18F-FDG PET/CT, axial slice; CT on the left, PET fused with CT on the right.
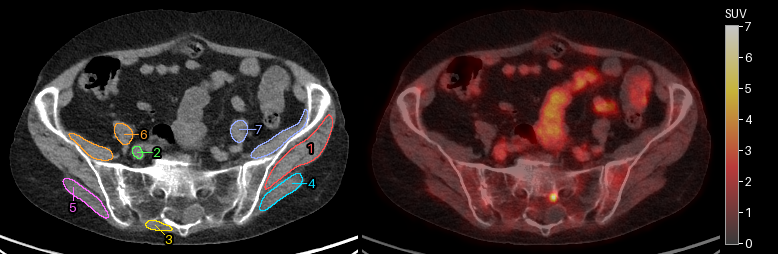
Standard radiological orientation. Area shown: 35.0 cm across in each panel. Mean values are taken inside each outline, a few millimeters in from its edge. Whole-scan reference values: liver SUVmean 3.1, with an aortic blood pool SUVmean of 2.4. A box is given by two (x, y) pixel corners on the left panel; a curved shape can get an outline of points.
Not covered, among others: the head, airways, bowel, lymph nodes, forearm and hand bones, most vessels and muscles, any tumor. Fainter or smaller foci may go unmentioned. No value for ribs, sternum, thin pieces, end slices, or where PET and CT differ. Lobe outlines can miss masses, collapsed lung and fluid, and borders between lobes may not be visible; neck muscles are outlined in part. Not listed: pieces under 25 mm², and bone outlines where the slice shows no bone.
Pelvis.
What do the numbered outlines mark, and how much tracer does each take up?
1: left gluteus medius, mean SUV 0.9
2: right iliac vein
3: right paraspinal muscles
4: left gluteus maximus, mean SUV 0.8
5: right gluteus maximus, mean SUV 0.9
6: right psoas and iliacus, mean SUV 0.8
7: left psoas and iliacus, mean SUV 0.8
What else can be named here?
Left iliac artery: (229, 145)-(237, 152)
Left iliac vein: (212, 148)-(228, 160)
Right gluteus medius: outline (32, 122) (40, 125) (87, 169) (96, 181) (97, 191) (42, 153) (30, 131); mean SUV 0.8
Left iliac bone: outline (309, 83) (317, 84) (327, 92) (329, 106) (322, 118) (290, 142) (268, 168) (249, 216) (240, 223) (234, 221) (243, 165) (271, 156) (301, 129) (309, 113) (306, 88); mean SUV 1.4
Right iliac bone: outline (48, 87) (57, 89) (59, 128) (92, 159) (120, 166) (120, 187) (128, 201) (125, 206) (128, 224) (120, 224) (111, 215) (97, 176) (87, 161) (41, 120) (35, 100); mean SUV 1.2
Sacrum: (120, 159)-(240, 235); mean SUV 1.1